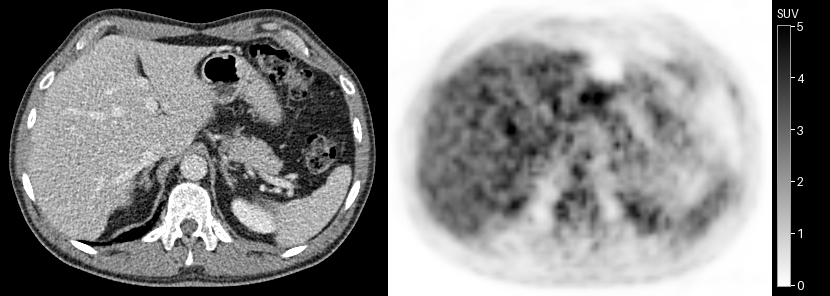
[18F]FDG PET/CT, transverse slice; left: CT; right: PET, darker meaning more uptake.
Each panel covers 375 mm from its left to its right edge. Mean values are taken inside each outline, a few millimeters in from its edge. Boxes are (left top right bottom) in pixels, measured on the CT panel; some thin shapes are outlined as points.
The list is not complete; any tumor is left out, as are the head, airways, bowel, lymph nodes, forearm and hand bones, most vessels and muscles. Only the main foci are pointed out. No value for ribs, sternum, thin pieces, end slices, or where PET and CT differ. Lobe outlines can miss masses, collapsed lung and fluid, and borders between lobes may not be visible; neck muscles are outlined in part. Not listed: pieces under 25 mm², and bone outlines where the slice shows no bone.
Abdominal level.
The left adrenal gland is at (220 162 235 186). The right adrenal gland is at (137 165 152 190). Left kidney (231 198 275 234): SUVmean about 3.5. Liver (28 34 213 240): SUVmean about 3.0. Right lower lobe: (119 224 150 241). Pancreas (222 130 281 173): SUVmean about 2.2. Spleen (273 165 350 246): SUVmean about 2.3. Stomach (200 51 280 123): SUVmean about 1.6; in or next to it: peak over SUV 5, where the scale ends. Aorta, (180 154 206 180), SUVmean about 3.0. Inferior vena cava, (142 144 166 164), SUVmean about 3.1. Portal and splenic vein: (259 171 292 187) and (145 96 156 113) and (137 78 149 90). Left deep back muscles, (196 245 270 274), SUVmean about 0.8. Right deep back muscles, (108 244 184 272), SUVmean about 0.8. The vertebra is at (162 182 216 249), SUVmean about 3.0. The right ribs are at (40 71 53 87) and (28 108 35 126) and (22 173 33 198) and (142 226 164 241) and (70 241 95 252). Left ribs: (341 74 353 92) and (354 118 360 140) and (347 181 360 207) and (213 223 232 241) and (284 245 306 255).
There is a focus of increased uptake over the right kidney (peak SUV 4.7 in this picture), at (124 203 129 207).